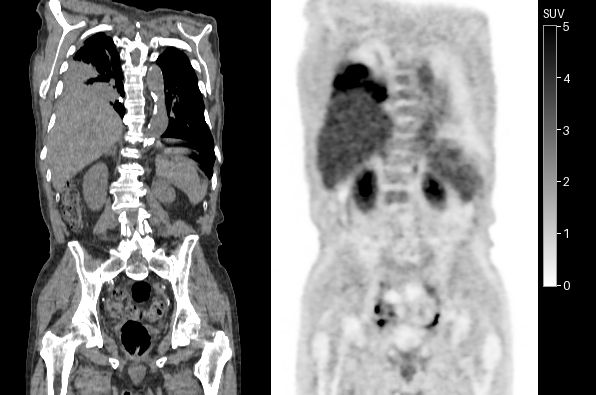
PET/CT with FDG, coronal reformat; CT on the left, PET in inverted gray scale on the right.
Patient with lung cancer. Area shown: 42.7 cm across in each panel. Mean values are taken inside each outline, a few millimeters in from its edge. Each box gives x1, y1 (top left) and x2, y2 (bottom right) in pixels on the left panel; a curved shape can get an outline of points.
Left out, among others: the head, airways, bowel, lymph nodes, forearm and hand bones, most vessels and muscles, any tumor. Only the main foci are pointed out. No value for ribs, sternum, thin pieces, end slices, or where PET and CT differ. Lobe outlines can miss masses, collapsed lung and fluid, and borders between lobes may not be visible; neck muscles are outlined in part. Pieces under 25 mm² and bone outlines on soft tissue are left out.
The plane lies in the back part of the trunk.
The right adrenal gland is at x1=105 y1=146 x2=116 y2=155. The left kidney is at x1=151 y1=179 x2=174 y2=201, above SUV 5, the top of the scale. The right kidney is at x1=82 y1=162 x2=107 y2=210, above SUV 5, the top of the scale. The liver is at x1=47 y1=90 x2=121 y2=189, SUVmean 3.5. Left lower lobe, x1=157 y1=47 x2=214 y2=176, SUVmean 1.0. Right lower lobe outline 108,39 111,40 113,48 118,54 123,93 123,96 119,97 118,101 123,105 124,113 122,117 120,117 118,111 114,110 111,104 119,97 115,81 110,76 105,78 101,70 91,62 72,60 79,47: SUVmean 1.1. Left upper lobe at x1=180 y1=58 x2=196 y2=83. Right upper lobe at x1=84 y1=33 x2=108 y2=45. The spleen is at x1=156 y1=156 x2=207 y2=203 and x1=180 y1=149 x2=183 y2=152, SUVmean 3.1. The stomach is at x1=171 y1=149 x2=179 y2=159. Aorta x1=145 y1=65 x2=166 y2=143: SUVmean 3.0. Left deep back muscles x1=140 y1=25 x2=156 y2=43: SUVmean 1.5. Right deep back muscles x1=119 y1=21 x2=135 y2=39: SUVmean 1.4. Left gluteus medius x1=191 y1=248 x2=225 y2=327: SUVmean 1.2. Right gluteus medius, x1=38 y1=249 x2=73 y2=334, SUVmean 1.2. Left gluteus minimus at outline 192,297 205,312 210,321 210,326 206,326 203,322 199,312 194,306. Right gluteus minimus, outline 76,281 80,284 80,299 77,308 66,324 49,331 70,306, SUVmean 1.2. The left psoas is at outline 147,190 149,190 156,203 165,212 166,218 159,217 152,210 145,196, SUVmean 1.1. The right psoas is at x1=95 y1=200 x2=112 y2=234, SUVmean 1.1. Right iliacus: x1=85 y1=255 x2=94 y2=269. Left ilium and acetabulum, x1=171 y1=235 x2=198 y2=348, SUVmean 1.1. Left inferior pubic (ischiopubic) ramus and ischium: x1=155 y1=356 x2=165 y2=366. Right ilium and acetabulum, x1=68 y1=241 x2=102 y2=347, SUVmean 1.2. Right inferior pubic (ischiopubic) ramus: x1=109 y1=358 x2=117 y2=368. The sacrum is at x1=100 y1=251 x2=147 y2=280 and x1=144 y1=249 x2=172 y2=280, SUVmean 1.5. Left femur x1=195 y1=332 x2=230 y2=394 and x1=186 y1=325 x2=199 y2=340: SUVmean 0.7. Right femur x1=40 y1=323 x2=91 y2=394: SUVmean 0.8. The left scapula is at outline 178,25 186,35 191,37 196,37 203,31 205,26 210,26 209,31 202,35 197,44 198,55 207,70 209,92 206,89 207,77 205,68 197,55 196,44 180,31. The right scapula is at outline 50,0 57,0 61,15 68,25 75,26 79,23 83,23 83,25 70,29 64,35 56,54 47,90 44,96 40,96 40,86 49,76 63,32 51,11, SUVmean 0.8. Vertebrae (parts of 15 levels) x1=136 y1=23 x2=138 y2=27 and x1=135 y1=33 x2=140 y2=41 and x1=120 y1=39 x2=147 y2=53 and x1=149 y1=39 x2=156 y2=48 and x1=123 y1=53 x2=144 y2=71 and x1=124 y1=72 x2=141 y2=87 and x1=125 y1=88 x2=143 y2=103 and x1=125 y1=104 x2=143 y2=117 and x1=125 y1=119 x2=143 y2=134 and x1=126 y1=137 x2=140 y2=141 and x1=127 y1=149 x2=135 y2=152 and x1=123 y1=154 x2=136 y2=157 and x1=122 y1=163 x2=140 y2=168 and x1=113 y1=170 x2=141 y2=185 and x1=111 y1=188 x2=144 y2=208 and x1=138 y1=209 x2=149 y2=232 and x1=119 y1=212 x2=125 y2=222 and x1=144 y1=221 x2=150 y2=232 and x1=121 y1=223 x2=125 y2=234 and x1=127 y1=228 x2=129 y2=234 and x1=125 y1=232 x2=149 y2=248 and x1=148 y1=239 x2=153 y2=248 and x1=119 y1=241 x2=122 y2=248: SUVmean 2.1. Right ribs at outline 103,25 107,25 110,27 105,31 90,32 89,34 81,38 82,35 88,32 89,30 92,30 97,26 and x1=113 y1=37 x2=119 y2=45 and x1=67 y1=46 x2=73 y2=57 and x1=120 y1=49 x2=124 y2=59 and x1=59 y1=63 x2=66 y2=73 and x1=54 y1=83 x2=61 y2=97 and x1=47 y1=114 x2=53 y2=131 and x1=40 y1=147 x2=45 y2=159 and x1=46 y1=170 x2=48 y2=180 and x1=56 y1=193 x2=58 y2=201. Left ribs at x1=158 y1=37 x2=190 y2=50 and x1=150 y1=53 x2=157 y2=60 and x1=191 y1=61 x2=199 y2=73 and x1=199 y1=83 x2=205 y2=96 and x1=204 y1=111 x2=210 y2=129 and x1=214 y1=147 x2=219 y2=159 and x1=212 y1=174 x2=215 y2=189 and x1=203 y1=202 x2=206 y2=208.
Increased uptake in or close to the left kidney lies at x1=156 y1=181 x2=167 y2=194; peak above SUV 5, the top of the scale. On PET there is increased uptake at x1=88 y1=174 x2=99 y2=196, in or next to the right kidney (peak above SUV 5, the top of the scale).
A focus of increased uptake lies in the chest, right of the midline, next to the right lower lobe, at x1=63 y1=65 x2=96 y2=89; peak above SUV 5, the top of the scale. A focus of increased uptake lies in the chest, right of the midline, next to the liver and the right lower lobe, at x1=93 y1=83 x2=115 y2=101; peak above SUV 5, the top of the scale.
There is also increased uptake at x1=162 y1=314 x2=166 y2=324 and x1=104 y1=307 x2=107 y2=311 (highest among them: peak above SUV 5, the top of the scale), outside the named organs. Uptake is also increased at x1=107 y1=320 x2=111 y2=324 (peak above SUV 5, the top of the scale).